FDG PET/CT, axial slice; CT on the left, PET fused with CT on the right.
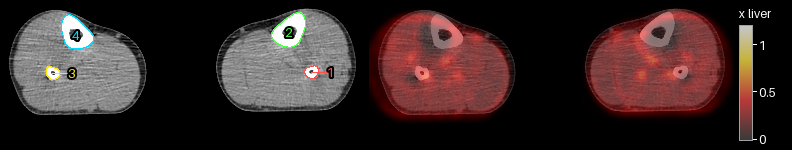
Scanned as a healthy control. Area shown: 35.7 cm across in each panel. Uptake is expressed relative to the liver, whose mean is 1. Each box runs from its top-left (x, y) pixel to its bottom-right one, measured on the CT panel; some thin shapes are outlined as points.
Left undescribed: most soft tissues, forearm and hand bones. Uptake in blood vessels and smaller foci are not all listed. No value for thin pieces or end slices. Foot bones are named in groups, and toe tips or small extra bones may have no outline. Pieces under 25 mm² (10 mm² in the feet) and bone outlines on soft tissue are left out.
Lower legs.
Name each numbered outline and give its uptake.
1: left fibula
2: left tibia, mean uptake 0.1 times the liver's
3: right fibula
4: right tibia, mean uptake 0.2 times the liver's